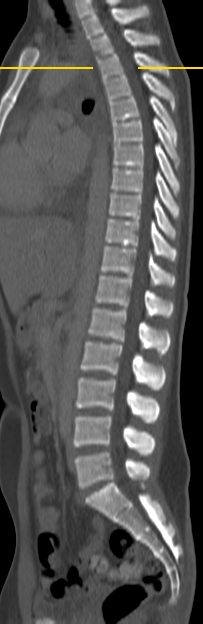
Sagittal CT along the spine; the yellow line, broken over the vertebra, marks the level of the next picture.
The line crosses the T3 vertebral body.
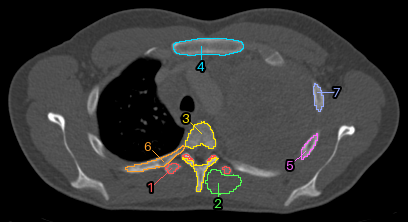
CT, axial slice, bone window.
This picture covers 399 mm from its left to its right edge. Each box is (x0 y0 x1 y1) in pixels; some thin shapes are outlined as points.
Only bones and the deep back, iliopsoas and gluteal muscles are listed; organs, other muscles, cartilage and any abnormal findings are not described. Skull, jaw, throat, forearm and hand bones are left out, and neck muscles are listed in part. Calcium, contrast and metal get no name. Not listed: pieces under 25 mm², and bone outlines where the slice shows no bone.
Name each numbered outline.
1: T4 vertebra
2: left deep back muscles
3: T3 vertebra
4: sternum
5: left 3rd rib
6: right 4th rib
7: left 2nd rib
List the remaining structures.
Left 1st rib: (265 52 283 65)
Left 4th rib: (229 159 273 176)
Right 2nd rib: (88 87 98 114)
Right 3rd rib: (88 133 104 157)
Left scapula: outline 342,125 353,126 354,132 340,139 335,153 319,172 315,181 319,193 301,195 285,204 290,193 306,183 330,157
Right scapula: outline 49,112 64,118 69,149 80,168 103,184 107,198 94,188 72,185 78,174 77,168 64,144 61,128 49,120
Right deep back muscles: (161 167 195 191)